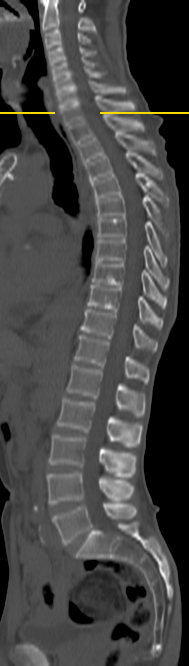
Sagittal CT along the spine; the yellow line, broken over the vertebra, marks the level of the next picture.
Level: T1.
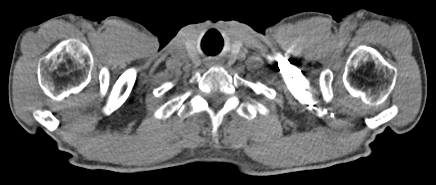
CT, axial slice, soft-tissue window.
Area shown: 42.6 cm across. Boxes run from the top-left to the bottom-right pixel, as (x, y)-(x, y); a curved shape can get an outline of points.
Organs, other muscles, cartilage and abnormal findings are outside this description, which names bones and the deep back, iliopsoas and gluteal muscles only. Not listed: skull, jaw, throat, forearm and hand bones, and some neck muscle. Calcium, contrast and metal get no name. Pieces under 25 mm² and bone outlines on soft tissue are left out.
The T1 vertebra is at (199, 68)-(234, 93) and outline (225, 103) (237, 103) (237, 104) (235, 105) (235, 107) (230, 108) (229, 110) (228, 110) (227, 112) (224, 114) (223, 116) (223, 118) (221, 119) (220, 124) (218, 125) (218, 127) (217, 128) (217, 132) (216, 132) (215, 133) (215, 135) (213, 136) (213, 125) (211, 124) (210, 113) (208, 112) (206, 108) (202, 108) (206, 108) (207, 109) (209, 109) (211, 113) (214, 113) (215, 114) (217, 114) (219, 112) (219, 111) (220, 111) (221, 109) (224, 107) (224, 105). Part of T2 at (178, 96)-(206, 118) and (238, 103)-(255, 118) and (227, 97)-(238, 102). Left 1st rib at (236, 77)-(275, 97). Left 2nd rib: (251, 104)-(266, 112). The right 1st rib is at (154, 84)-(172, 95). Right 2nd rib at outline (187, 92) (191, 93) (179, 107) (168, 115) (160, 117) (155, 115) (164, 104). The left clavicle is at outline (278, 53) (300, 71) (312, 96) (326, 110) (325, 114) (319, 115) (292, 93) (279, 68). Right clavicle at (100, 68)-(135, 113). The left humerus is at (342, 45)-(396, 105). The right humerus is at (38, 39)-(92, 99). The left scapula is at (319, 70)-(333, 109) and (366, 106)-(396, 128). The right scapula is at (34, 110)-(58, 130) and (96, 68)-(109, 107). Left deep back muscles: (222, 116)-(249, 144). Right deep back muscles at (178, 114)-(207, 142).